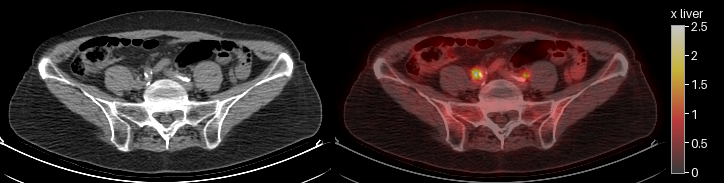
FDG PET/CT, axial slice; CT on the left, PET fused with CT on the right.
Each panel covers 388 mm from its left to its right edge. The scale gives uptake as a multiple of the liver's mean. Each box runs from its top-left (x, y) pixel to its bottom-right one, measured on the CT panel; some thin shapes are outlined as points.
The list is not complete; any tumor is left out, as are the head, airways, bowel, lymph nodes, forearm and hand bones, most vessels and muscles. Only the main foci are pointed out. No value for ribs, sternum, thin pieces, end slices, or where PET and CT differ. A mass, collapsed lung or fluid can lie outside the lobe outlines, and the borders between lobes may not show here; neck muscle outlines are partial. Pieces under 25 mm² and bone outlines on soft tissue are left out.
Pelvis.
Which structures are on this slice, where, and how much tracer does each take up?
The left iliac artery is at (169, 70) to (189, 80). The right iliac artery is at (138, 67) to (151, 72). The left iliac vein is at (179, 80) to (192, 89). Right iliac vein: (134, 79) to (144, 88). Left deep back muscles (172, 130) to (200, 149): mean uptake 0.3 times the liver's. The right deep back muscles are at (132, 130) to (161, 150), mean uptake 0.3 times the liver's. Left gluteus medius, outline (281, 77) (284, 78) (284, 84) (275, 96) (237, 126) (224, 131) (225, 120) (238, 102) (259, 87), mean uptake 0.3 times the liver's. Right gluteus medius outline (48, 80) (73, 89) (93, 104) (106, 118) (108, 129) (102, 129) (69, 108) (47, 87): mean uptake 0.3 times the liver's. Left psoas, (193, 63) to (220, 90), mean uptake 0.3 times the liver's. Left iliacus: outline (265, 70) (267, 71) (262, 77) (242, 91) (225, 98) (218, 96) (230, 88) (254, 79). Right psoas, (106, 67) to (133, 92), mean uptake 0.3 times the liver's. Right iliacus at (80, 84) to (111, 99). Left ilium, outline (280, 55) (290, 60) (290, 74) (264, 82) (234, 102) (221, 122) (219, 142) (209, 148) (203, 130) (216, 114) (219, 102) (240, 95) (265, 78), mean uptake 0.3 times the liver's. The right ilium is at outline (43, 59) (49, 60) (65, 79) (81, 85) (92, 96) (112, 103) (116, 115) (129, 127) (127, 150) (119, 149) (111, 140) (111, 127) (105, 113) (79, 88) (53, 78) (42, 77) (39, 64), mean uptake 0.4 times the liver's. The sacrum is at (113, 95) to (218, 143), mean uptake 0.5 times the liver's. Vertebra: (143, 80) to (185, 97).
A focus of increased uptake lies at the edge of the right iliac artery, at (138, 71) to (143, 76); peak above 2.5 times the liver's mean, the top of the scale.